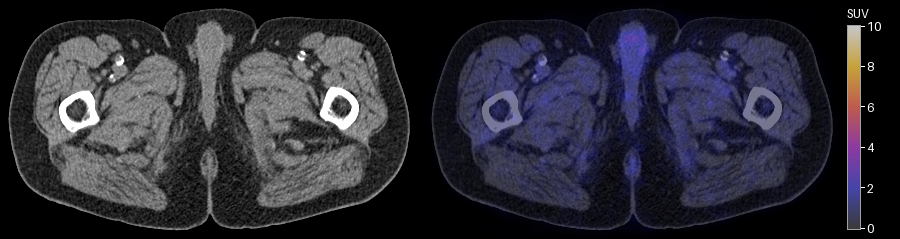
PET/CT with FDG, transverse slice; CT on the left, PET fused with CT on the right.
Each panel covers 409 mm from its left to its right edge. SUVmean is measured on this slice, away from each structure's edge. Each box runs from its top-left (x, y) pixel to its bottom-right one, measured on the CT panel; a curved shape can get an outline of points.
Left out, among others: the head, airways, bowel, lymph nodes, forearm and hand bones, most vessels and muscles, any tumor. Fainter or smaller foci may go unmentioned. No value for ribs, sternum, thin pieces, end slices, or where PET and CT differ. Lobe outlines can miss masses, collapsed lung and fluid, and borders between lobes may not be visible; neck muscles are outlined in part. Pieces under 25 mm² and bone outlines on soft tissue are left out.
Level of the upper thighs, below the pelvic bones.
On this slice:
Left gluteus maximus: (265, 145) to (362, 203); SUVmean about 0.5
Right gluteus maximus: (58, 148) to (162, 206); SUVmean about 0.5
Left femur: (320, 87) to (358, 129); SUVmean about 0.7
Right femur: (59, 90) to (98, 132); SUVmean about 0.8